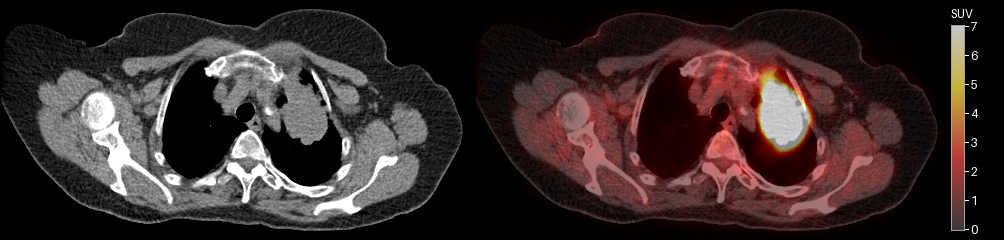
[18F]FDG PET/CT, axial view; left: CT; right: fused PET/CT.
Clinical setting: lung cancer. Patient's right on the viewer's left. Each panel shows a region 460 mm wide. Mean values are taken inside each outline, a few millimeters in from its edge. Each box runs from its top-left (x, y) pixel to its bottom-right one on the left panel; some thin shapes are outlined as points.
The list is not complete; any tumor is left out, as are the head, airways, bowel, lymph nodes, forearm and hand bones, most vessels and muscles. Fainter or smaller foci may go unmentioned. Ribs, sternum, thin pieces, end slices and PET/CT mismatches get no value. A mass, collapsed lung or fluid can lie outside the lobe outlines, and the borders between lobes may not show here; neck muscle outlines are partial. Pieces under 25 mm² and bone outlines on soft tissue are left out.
Chest.
Left lower lobe at (286, 172) to (325, 185). Left upper lobe, (263, 127) to (340, 178) and (301, 72) to (314, 86) and (277, 97) to (285, 107), SUVmean 0.8. Right upper lobe (163, 65) to (245, 176): SUVmean 0.5. Left deep back muscles, (252, 182) to (279, 202), SUVmean 0.8. The right deep back muscles are at (211, 179) to (240, 199), SUVmean 0.8. Right humerus, (82, 92) to (114, 130), SUVmean 0.7. The left scapula is at outline (384, 155) (394, 156) (396, 161) (381, 168) (373, 181) (353, 198) (352, 203) (357, 210) (348, 212) (330, 208) (315, 212) (320, 203) (341, 199) (366, 185) (379, 158). Right scapula outline (113, 122) (118, 124) (118, 132) (129, 148) (130, 159) (147, 174) (140, 175) (137, 169) (124, 166) (121, 179) (126, 194) (112, 188) (115, 175) (108, 163) (109, 149) (92, 136) (92, 131) (101, 130) and (158, 182) to (170, 200): SUVmean 1.3. The sternum is at (223, 49) to (274, 74). Vertebrae (parts of two levels) (232, 131) to (265, 159) and (229, 163) to (239, 167) and outline (229, 165) (242, 169) (246, 174) (251, 174) (252, 171) (263, 172) (251, 182) (247, 201) (243, 201) (243, 185) (234, 172) (228, 170) and (252, 165) to (279, 188) and (220, 176) to (228, 181): SUVmean 2.3. Right ribs: (204, 59) to (223, 73) and (157, 85) to (171, 134) and (155, 152) to (163, 164) and (196, 171) to (219, 184) and (166, 174) to (180, 184). Left ribs: (312, 72) to (330, 110) and (275, 73) to (283, 80) and (341, 139) to (348, 154) and outline (267, 157) (272, 166) (292, 182) (301, 186) (331, 186) (331, 190) (323, 195) (309, 196) (283, 186) (266, 167) and (338, 165) to (348, 179).
An area of increased uptake lies in the chest, left of the midline, next to the left upper lobe, covering (284, 69) to (336, 152); peak above SUV 7, the top of the scale.